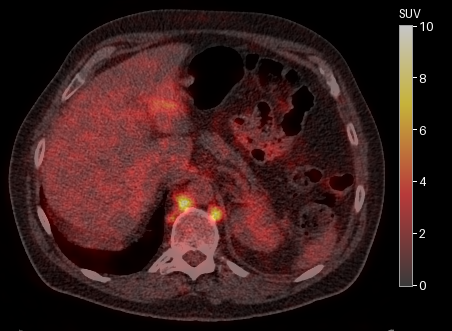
FDG PET/CT, axial slice; PET fused with CT.
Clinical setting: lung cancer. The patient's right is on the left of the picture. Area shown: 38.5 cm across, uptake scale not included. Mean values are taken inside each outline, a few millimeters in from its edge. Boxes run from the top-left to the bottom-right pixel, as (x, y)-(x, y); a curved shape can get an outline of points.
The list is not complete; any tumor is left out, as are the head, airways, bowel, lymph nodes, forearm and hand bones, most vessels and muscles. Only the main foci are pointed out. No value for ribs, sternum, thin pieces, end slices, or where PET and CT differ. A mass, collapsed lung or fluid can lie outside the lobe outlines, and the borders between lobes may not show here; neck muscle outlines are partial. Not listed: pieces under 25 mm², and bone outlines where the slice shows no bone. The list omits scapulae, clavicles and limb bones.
Level of the lung bases and upper abdomen.
[{"structure": "left adrenal", "location": "(229, 189)-(247, 201)"}, {"structure": "left kidney", "location": "(231, 201)-(281, 251)", "uptake": "mean SUV 2.3, similar to the liver"}, {"structure": "liver", "location": "(42, 44)-(191, 248)", "uptake": "mean SUV 2.1"}, {"structure": "lower lobe of the right lung", "location": "outline (160, 216) (162, 235) (156, 251) (141, 268) (125, 274) (95, 271) (78, 265) (60, 248) (51, 228) (54, 227) (58, 235) (78, 249) (119, 253) (153, 233)", "uptake": "mean SUV 0.5, well below the liver"}, {"structure": "pancreas", "location": "outline (205, 130) (218, 135) (239, 153) (256, 179) (254, 184) (258, 189) (254, 190) (254, 197) (248, 195) (252, 192) (248, 179) (233, 163) (220, 160) (199, 143) (200, 132)", "uptake": "mean SUV 1.3, below the liver"}, {"structure": "spleen", "location": "(296, 229)-(336, 268)", "uptake": "mean SUV 1.8, similar to the liver"}, {"structure": "stomach with its contents", "location": "(174, 44)-(245, 109)", "uptake": "mean SUV 0.2; in or next to it: SUV up to 4.5 here"}, {"structure": "aorta", "location": "(188, 176)-(213, 203)", "uptake": "mean SUV 1.9, similar to the liver"}, {"structure": "IVC", "location": "(152, 162)-(174, 181)", "uptake": "mean SUV 1.8, similar to the liver"}, {"structure": "portal or splenic vein", "location": "(235, 175)-(247, 189) and (142, 121)-(148, 135)"}, {"structure": "left paraspinal muscles", "location": "(199, 275)-(273, 301)", "uptake": "mean SUV 0.7"}, {"structure": "right paraspinal muscles", "location": "(118, 275)-(187, 297)", "uptake": "mean SUV 0.8"}, {"structure": "vertebra", "location": "(160, 207)-(219, 279)", "uptake": "mean SUV 2.0"}, {"structure": "right ribs", "location": "(63, 75)-(84, 98) and (35, 138)-(44, 166) and (37, 207)-(48, 232) and (148, 251)-(170, 271) and (82, 269)-(108, 281)"}, {"structure": "left ribs", "location": "(334, 84)-(338, 92) and (346, 122)-(356, 143) and (356, 185)-(364, 211) and (228, 262)-(248, 276) and (296, 266)-(322, 280)"}]
There is a focus of increased uptake in the lower chest or upper abdomen, near the midline, next to the spine and the aorta (SUV up to 9.0 here), at (168, 194)-(194, 223). A focus of increased uptake lies in the lower chest or upper abdomen, left of the midline, next to the spine, at (209, 206)-(222, 221); SUV up to 8.2 here.